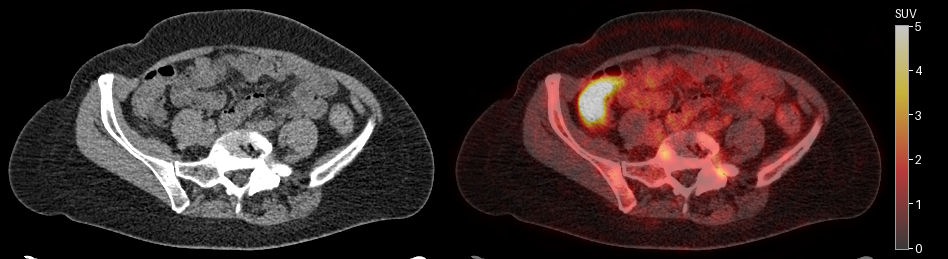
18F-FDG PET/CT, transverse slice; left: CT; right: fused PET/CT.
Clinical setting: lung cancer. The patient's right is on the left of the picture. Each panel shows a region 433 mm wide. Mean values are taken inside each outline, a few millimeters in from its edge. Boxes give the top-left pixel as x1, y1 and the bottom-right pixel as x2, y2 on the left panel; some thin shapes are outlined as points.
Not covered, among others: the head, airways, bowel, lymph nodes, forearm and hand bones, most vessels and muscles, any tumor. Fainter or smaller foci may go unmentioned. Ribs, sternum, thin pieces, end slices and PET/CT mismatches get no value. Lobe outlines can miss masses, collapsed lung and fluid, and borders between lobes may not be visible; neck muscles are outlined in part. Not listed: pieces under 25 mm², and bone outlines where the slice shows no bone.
Pelvis.
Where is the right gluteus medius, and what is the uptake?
Outline 79,113 84,113 96,131 111,144 146,168 160,182 166,200 87,157 77,146 74,132; SUVmean 0.6.
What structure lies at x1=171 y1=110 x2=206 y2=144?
Right psoas, SUVmean 1.0.
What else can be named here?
Left iliac artery: x1=259 y1=119 x2=277 y2=131
Left psoas: x1=279 y1=119 x2=315 y2=154; SUVmean 0.8
Right deep back muscles: x1=191 y1=193 x2=233 y2=218; SUVmean 0.7
Left iliac vein: x1=247 y1=122 x2=261 y2=131
Right iliac vein: x1=199 y1=133 x2=210 y2=144
Right ilium: outline 105,73 113,75 110,95 116,123 127,140 145,155 172,162 173,175 189,201 183,211 176,212 171,208 170,196 153,170 131,154 105,127 99,86 99,78; SUVmean 1.7
Vertebra: x1=251 y1=135 x2=270 y2=152 and x1=250 y1=181 x2=272 y2=194
Left deep back muscles: x1=247 y1=193 x2=317 y2=224; SUVmean 0.7
Right iliacus: outline 117,110 136,132 169,145 172,155 159,157 131,143 117,123; SUVmean 0.9
Right iliac artery: x1=205 y1=121 x2=215 y2=132
Right gluteus minimus: x1=91 y1=92 x2=107 y2=135
Left ilium: outline 370,118 374,119 372,131 354,157 323,183 308,186 310,173 354,141; SUVmean 1.2
Sacrum: x1=174 y1=142 x2=290 y2=198; SUVmean 1.7
There is also increased uptake at x1=132 y1=81 x2=167 y2=122 (peak above SUV 5, the top of the scale), outside the named organs.